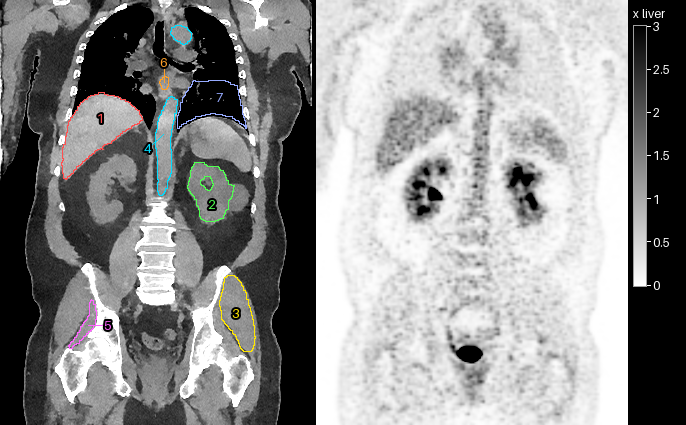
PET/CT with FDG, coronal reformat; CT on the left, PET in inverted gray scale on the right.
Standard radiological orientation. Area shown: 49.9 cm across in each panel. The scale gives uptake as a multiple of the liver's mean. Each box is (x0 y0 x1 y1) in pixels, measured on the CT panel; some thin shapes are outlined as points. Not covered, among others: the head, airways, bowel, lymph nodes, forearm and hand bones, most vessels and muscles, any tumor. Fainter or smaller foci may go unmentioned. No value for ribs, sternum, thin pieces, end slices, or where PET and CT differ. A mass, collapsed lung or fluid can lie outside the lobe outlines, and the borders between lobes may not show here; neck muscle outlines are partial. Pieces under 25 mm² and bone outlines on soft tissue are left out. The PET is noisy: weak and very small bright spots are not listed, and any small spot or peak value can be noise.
The plane lies in the middle of the trunk.
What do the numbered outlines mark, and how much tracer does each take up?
1: liver, mean uptake on this slice 1.2 times the whole liver's mean
2: left kidney, mean uptake 2.0 times the liver's
3: left gluteus medius, mean uptake 0.4 times the liver's
4: aorta, mean uptake 1.2 times the liver's
5: right gluteus minimus, mean uptake 0.5 times the liver's
6: left atrium
7: left lower lobe, mean uptake 0.3 times the liver's
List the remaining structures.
Left adrenal gland: (180 147 184 155)
Right adrenal gland: (133 127 140 133)
Right kidney: (86 154 135 221); mean uptake 1.9 times the liver's
Right lower lobe: (72 74 154 125); mean uptake 0.4 times the liver's
Right middle lobe: (91 66 125 75)
Left upper lobe: (185 6 237 84); mean uptake 0.4 times the liver's
Right upper lobe: (80 5 151 75); mean uptake 0.4 times the liver's
Spleen: (190 116 251 170); mean uptake 0.9 times the liver's
Pulmonary artery: (175 49 193 61) and (129 60 148 70); mean uptake 1.1 times the liver's
Left gluteus maximus: (235 417 240 424)
Right gluteus maximus: (66 417 70 424)
Right gluteus medius: (54 272 88 354); mean uptake 0.4 times the liver's
Left gluteus minimus: outline 214,307 217,307 222,325 234,341 236,351 230,351 226,342 218,333 213,321; mean uptake 0.6 times the liver's
Left iliopsoas: (174 210 213 304); mean uptake 0.4 times the liver's
Right iliopsoas: (94 214 139 308); mean uptake 0.4 times the liver's
Left ilium, acetabulum and ischium: outline 222,265 225,265 230,270 223,280 211,312 213,328 221,335 221,341 218,345 212,346 207,350 209,364 193,377 193,390 185,398 182,398 179,390 180,384 187,379 190,369 189,361 194,338 194,311 207,305 211,300 217,285 217,272; mean uptake 0.5 times the liver's
Right ilium, acetabulum and ischium: outline 87,262 92,269 95,289 100,299 114,312 118,319 120,375 129,386 128,394 119,394 115,389 117,383 115,369 109,368 103,363 107,356 107,346 103,341 95,340 88,335 96,323 97,307 88,279 80,270 80,267; mean uptake 0.5 times the liver's
Sacrum: (138 290 174 304); mean uptake 0.8 times the liver's
Left femur: (205 342 252 405); mean uptake 0.3 times the liver's
Right femur: (55 337 109 401); mean uptake 0.4 times the liver's
Left scapula: outline 245,0 263,0 259,6 259,13 267,17 267,23 255,26 257,11 249,1; mean uptake 0.4 times the liver's
Right scapula: (53 0 69 4)
Vertebrae (parts of six levels): (159 0 170 1) and (166 2 168 5) and (143 201 173 221) and (135 226 174 248) and (138 251 174 269) and (136 272 173 289); mean uptake 0.8 times the liver's
Right ribs: (115 4 126 10) and (94 17 105 23) and (86 31 93 35) and (79 44 85 49) and (76 55 82 63) and (74 70 79 78) and (70 86 76 95) and (65 109 71 119) and (59 135 64 144) and (54 166 58 175) and (60 202 64 210)
Left ribs: (198 5 210 10) and (219 19 229 24) and (229 32 235 39) and (235 44 240 50) and (235 56 242 63) and (239 71 243 78) and (239 86 245 95) and (243 107 248 119) and (249 134 254 145) and (253 166 258 176) and (251 202 255 213)
Increased uptake in or close to the left kidney lies at (191 162 218 190), (202 192 221 210) and (204 209 208 214); brightest of these: peak over 3 x liver, where the scale ends. On PET there is increased uptake at (92 192 106 200), (96 176 126 200) and (100 202 116 215), in or next to the right kidney (brightest of these: peak over 3 x liver, where the scale ends).
There is increased uptake at (134 345 165 363) (peak over 3 x liver, where the scale ends).